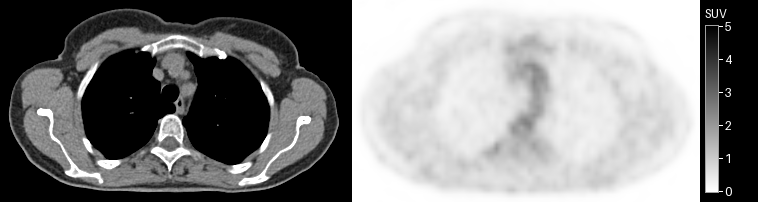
18F-FDG PET/CT, transverse slice; CT on the left, PET in inverted gray scale on the right.
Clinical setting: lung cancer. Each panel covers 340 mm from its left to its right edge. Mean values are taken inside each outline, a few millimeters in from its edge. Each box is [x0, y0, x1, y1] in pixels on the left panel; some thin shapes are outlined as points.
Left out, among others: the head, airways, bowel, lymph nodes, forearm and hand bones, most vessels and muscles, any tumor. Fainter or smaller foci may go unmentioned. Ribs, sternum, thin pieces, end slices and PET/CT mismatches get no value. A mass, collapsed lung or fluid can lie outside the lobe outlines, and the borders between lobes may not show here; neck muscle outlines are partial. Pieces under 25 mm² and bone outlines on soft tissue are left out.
The slice passes through the chest.
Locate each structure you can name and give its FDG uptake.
Structures:
Left upper lobe: [183, 54, 268, 163]; SUVmean 0.4
Right upper lobe: [82, 51, 173, 158]; SUVmean 0.4
Left deep back muscles: [174, 157, 201, 176]; SUVmean 0.8
Right deep back muscles: [136, 156, 164, 176]; SUVmean 0.9
Left scapula: outline 300,116 308,116 309,122 299,127 294,144 269,164 265,173 267,177 258,182 240,183 243,178 258,175 274,156 293,141 297,119
Right scapula: outline 40,108 49,109 51,111 53,118 52,133 59,141 69,158 81,170 89,173 99,172 101,181 99,181 93,176 85,178 76,177 66,173 66,171 70,167 70,164 61,146 50,135 49,119 46,116 38,113 38,110
Sternum: [152, 35, 203, 54]
Vertebra: [159, 114, 182, 142] and outline 157,147 166,151 185,148 198,153 199,158 196,159 189,153 185,153 173,162 170,169 158,155 151,152; SUVmean 1.8
Right ribs: [77, 65, 96, 96] and [83, 139, 92, 152] and [99, 160, 119, 167]
Left ribs: [260, 82, 273, 104] and [260, 136, 269, 152] and [230, 164, 250, 172]